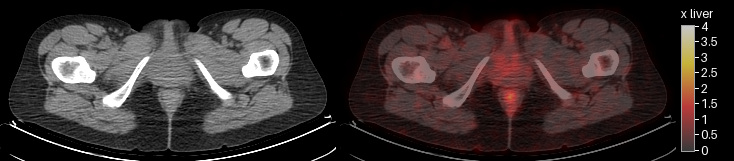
FDG PET/CT, axial view; CT on the left, PET fused with CT on the right.
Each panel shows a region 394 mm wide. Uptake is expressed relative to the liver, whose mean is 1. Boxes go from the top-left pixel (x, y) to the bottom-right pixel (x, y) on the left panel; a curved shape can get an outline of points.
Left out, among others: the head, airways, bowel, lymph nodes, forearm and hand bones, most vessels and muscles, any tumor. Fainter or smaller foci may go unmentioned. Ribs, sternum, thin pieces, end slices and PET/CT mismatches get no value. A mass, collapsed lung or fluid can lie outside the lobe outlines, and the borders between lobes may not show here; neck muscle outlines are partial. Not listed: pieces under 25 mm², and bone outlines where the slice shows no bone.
Pelvis.
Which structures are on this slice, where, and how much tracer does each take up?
[{"structure": "left gluteus maximus", "location": "(205, 84) to (288, 133)", "uptake": "mean uptake 0.3 times the liver's"}, {"structure": "right gluteus maximus", "location": "(48, 89) to (133, 132)", "uptake": "mean uptake 0.3 times the liver's"}, {"structure": "right iliopsoas", "location": "(84, 50) to (94, 60)"}, {"structure": "left inferior pubic (ischiopubic) ramus and ischium", "location": "outline (194, 60) (199, 61) (216, 84) (229, 94) (227, 99) (222, 99) (211, 88)"}, {"structure": "right inferior pubic (ischiopubic) ramus and ischium", "location": "outline (145, 57) (149, 58) (121, 104) (113, 107) (105, 105) (104, 97) (122, 87)", "uptake": "mean uptake 0.3 times the liver's"}, {"structure": "left femur", "location": "(242, 49) to (278, 76)", "uptake": "mean uptake 0.4 times the liver's"}, {"structure": "right femur", "location": "(51, 56) to (94, 83)", "uptake": "mean uptake 0.4 times the liver's"}]